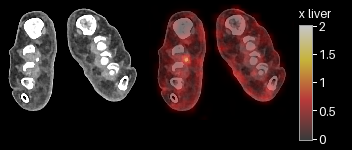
[18F]FDG PET/CT, transverse slice; left: CT; right: fused PET/CT.
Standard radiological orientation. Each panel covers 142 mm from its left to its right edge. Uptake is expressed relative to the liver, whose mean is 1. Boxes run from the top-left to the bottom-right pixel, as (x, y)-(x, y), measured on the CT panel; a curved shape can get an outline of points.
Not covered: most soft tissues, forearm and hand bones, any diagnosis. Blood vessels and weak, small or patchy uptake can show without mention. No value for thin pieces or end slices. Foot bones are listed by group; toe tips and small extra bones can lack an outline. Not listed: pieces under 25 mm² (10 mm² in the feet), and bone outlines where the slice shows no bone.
The slice passes through the ankles or feet.
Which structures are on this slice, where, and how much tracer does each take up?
Left metatarsal and toe bones (94, 37)-(118, 74) and (77, 15)-(96, 34) and (120, 75)-(127, 88): mean uptake 0.3 times the liver's. Right metatarsal and toe bones (22, 46)-(38, 88) and (25, 17)-(42, 38) and (22, 94)-(27, 102): mean uptake 0.4 times the liver's.